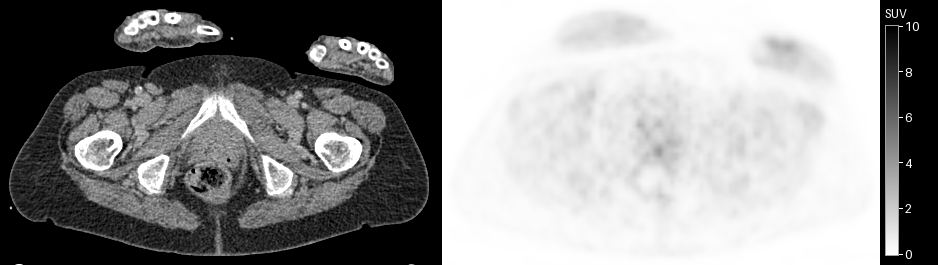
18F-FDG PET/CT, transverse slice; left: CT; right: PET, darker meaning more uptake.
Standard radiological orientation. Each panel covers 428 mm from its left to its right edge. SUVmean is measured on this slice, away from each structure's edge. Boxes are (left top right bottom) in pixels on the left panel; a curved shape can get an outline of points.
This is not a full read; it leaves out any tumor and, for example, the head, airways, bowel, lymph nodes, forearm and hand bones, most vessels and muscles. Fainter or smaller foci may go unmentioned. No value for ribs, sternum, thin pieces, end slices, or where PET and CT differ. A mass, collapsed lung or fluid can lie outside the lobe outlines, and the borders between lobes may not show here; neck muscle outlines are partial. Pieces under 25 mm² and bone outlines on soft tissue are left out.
Pelvis.
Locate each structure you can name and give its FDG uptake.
On this slice:
Left gluteus maximus: (240 176 361 229); SUVmean about 0.6
Right gluteus maximus: (73 173 196 229); SUVmean about 0.6
Left iliopsoas: (308 110 332 132); SUVmean about 1.3
Right iliopsoas: (106 111 127 130); SUVmean about 1.0
Left ischium: (260 154 292 195); SUVmean about 0.9
Left pubic bone: outline 222,94 229,97 239,118 244,120 253,141 246,138 233,122 223,118 219,106 219,96; SUVmean about 1.4
Right ischium: (137 154 169 193); SUVmean about 1.0
Right pubic bone: outline 211,94 215,94 218,100 215,112 182,138 202,103; SUVmean about 1.4
Left femur: (315 132 362 172); SUVmean about 0.9
Right femur: (74 130 122 170); SUVmean about 0.8